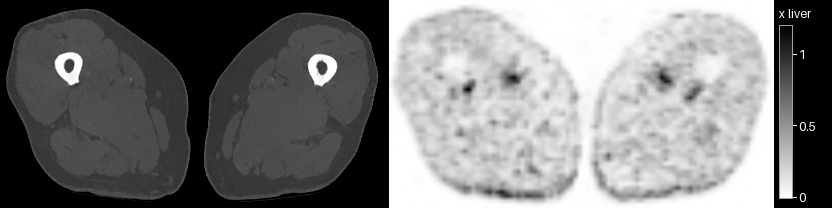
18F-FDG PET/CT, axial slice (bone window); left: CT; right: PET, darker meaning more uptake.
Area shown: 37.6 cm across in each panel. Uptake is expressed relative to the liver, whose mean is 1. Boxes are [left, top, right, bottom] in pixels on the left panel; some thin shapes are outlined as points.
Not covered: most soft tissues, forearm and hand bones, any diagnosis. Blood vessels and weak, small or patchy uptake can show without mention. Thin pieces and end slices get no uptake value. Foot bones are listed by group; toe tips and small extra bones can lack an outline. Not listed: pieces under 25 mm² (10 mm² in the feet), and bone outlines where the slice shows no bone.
Thighs.
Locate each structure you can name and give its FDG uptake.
Left femur, [308, 52, 338, 86], mean uptake 0.1 times the liver's. The right femur is at [54, 50, 83, 84], mean uptake 0.1 times the liver's.